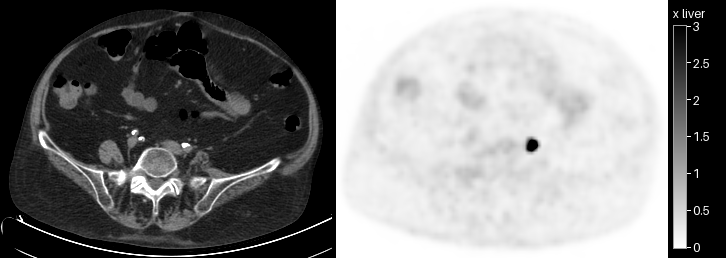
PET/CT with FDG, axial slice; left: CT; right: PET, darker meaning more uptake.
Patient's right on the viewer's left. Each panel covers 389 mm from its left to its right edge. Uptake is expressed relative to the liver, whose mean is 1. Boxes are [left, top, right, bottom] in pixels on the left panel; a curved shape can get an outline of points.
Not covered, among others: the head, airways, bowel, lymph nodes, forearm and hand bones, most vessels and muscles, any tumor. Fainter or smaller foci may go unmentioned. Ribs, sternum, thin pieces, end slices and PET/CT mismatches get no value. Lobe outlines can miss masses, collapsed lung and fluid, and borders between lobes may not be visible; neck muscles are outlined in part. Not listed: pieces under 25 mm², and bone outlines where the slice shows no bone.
Level of the iliac crests.
The left iliac artery is at [182, 143, 192, 152]. Right iliac artery: [132, 130, 136, 134]. The left iliac vein is at [161, 140, 183, 154]. The right common iliac vein is at [127, 137, 136, 147]. The left deep back muscles are at [160, 201, 193, 229], mean uptake 0.3 times the liver's. The right deep back muscles are at [113, 194, 150, 228], mean uptake 0.3 times the liver's. The left gluteus medius is at outline 258,176 266,178 262,185 224,204 217,204 226,191, mean uptake 0.3 times the liver's. Right gluteus medius outline 48,152 81,174 88,181 93,194 88,194 55,167 46,156: mean uptake 0.3 times the liver's. The left psoas is at [191, 152, 209, 169], mean uptake 0.4 times the liver's. Left iliopsoas: [211, 170, 221, 175]. Right psoas [99, 141, 120, 161]: mean uptake 0.3 times the liver's. The left ilium is at outline 274,159 279,161 275,168 229,186 207,212 201,214 195,210 212,180 253,171, mean uptake 0.3 times the liver's. Right ilium outline 41,131 76,163 102,172 103,184 111,198 112,207 103,208 97,201 89,180 64,158 41,144: mean uptake 0.3 times the liver's. Sacrum at [108, 171, 126, 184] and [191, 178, 205, 186]. Vertebra, [133, 148, 176, 176] and outline 143,183 154,191 166,183 169,183 173,189 174,194 167,193 158,200 155,214 153,201 146,195 134,191, mean uptake 0.4 times the liver's.
There is increased uptake outside the named organs at [190, 139, 201, 151] (peak over 3 x liver, where the scale ends).